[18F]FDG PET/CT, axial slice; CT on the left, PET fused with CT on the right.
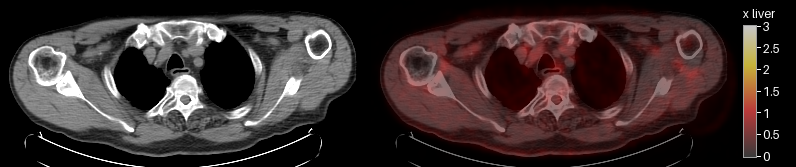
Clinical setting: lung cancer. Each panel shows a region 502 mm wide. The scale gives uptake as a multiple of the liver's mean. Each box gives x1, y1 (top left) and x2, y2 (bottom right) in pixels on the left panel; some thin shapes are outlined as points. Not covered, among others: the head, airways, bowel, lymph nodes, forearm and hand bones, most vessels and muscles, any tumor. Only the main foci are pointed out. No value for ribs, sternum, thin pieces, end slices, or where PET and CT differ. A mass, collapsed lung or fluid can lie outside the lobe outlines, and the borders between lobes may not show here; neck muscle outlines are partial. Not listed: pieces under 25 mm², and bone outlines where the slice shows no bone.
Chest.
The left upper lobe is at x1=201 y1=38 x2=253 y2=108, mean uptake 0.2 times the liver's. Right upper lobe x1=115 y1=49 x2=169 y2=108: mean uptake 0.3 times the liver's. Left deep back muscles, x1=190 y1=111 x2=214 y2=130, mean uptake 0.3 times the liver's. The right deep back muscles are at x1=159 y1=111 x2=182 y2=131, mean uptake 0.3 times the liver's. The left clavicle is at x1=197 y1=35 x2=201 y2=43. The right clavicle is at x1=152 y1=32 x2=163 y2=44. Left humerus, x1=306 y1=30 x2=331 y2=58, mean uptake 0.3 times the liver's. Right humerus, x1=29 y1=46 x2=65 y2=84, mean uptake 0.2 times the liver's. Left scapula: outline 292,78 299,80 295,92 283,97 263,120 255,124 246,124 247,121 254,121 262,114 265,115 277,102. The right scapula is at outline 68,71 82,95 89,102 100,111 120,119 132,130 126,129 121,123 112,122 86,101 61,93 56,84, mean uptake 0.3 times the liver's. Sternum at x1=157 y1=20 x2=202 y2=38. Vertebrae (parts of two levels) x1=172 y1=75 x2=194 y2=87 and x1=160 y1=82 x2=204 y2=119: mean uptake 0.4 times the liver's. Right ribs at x1=132 y1=39 x2=144 y2=48 and x1=104 y1=70 x2=118 y2=96 and outline 169,88 172,90 172,96 162,105 155,115 147,116 147,113 166,95. Left ribs: x1=212 y1=27 x2=224 y2=41 and x1=249 y1=50 x2=261 y2=72 and x1=227 y1=107 x2=250 y2=118.